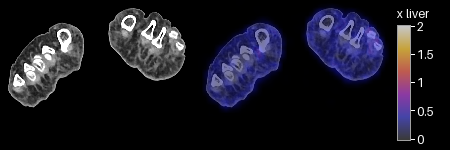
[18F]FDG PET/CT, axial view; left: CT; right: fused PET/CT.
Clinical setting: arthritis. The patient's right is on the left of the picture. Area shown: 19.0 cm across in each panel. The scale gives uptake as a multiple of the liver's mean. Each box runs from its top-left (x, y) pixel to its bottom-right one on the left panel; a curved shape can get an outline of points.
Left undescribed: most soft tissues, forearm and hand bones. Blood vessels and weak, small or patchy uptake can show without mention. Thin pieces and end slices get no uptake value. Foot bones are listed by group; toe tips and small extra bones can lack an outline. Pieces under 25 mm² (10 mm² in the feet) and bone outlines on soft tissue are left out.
The slice passes through the ankles or feet.
| Structure | Location |
|---|---|
| left metatarsal bones | (145, 37) to (153, 43) and (154, 46) to (157, 49) |
| right metatarsal and toe bones | (25, 47) to (53, 80) and (57, 27) to (71, 51) and (14, 75) to (22, 89) |
| left toe bones | (143, 20) to (167, 48) and (120, 15) to (136, 32) and (169, 32) to (176, 39) and (175, 43) to (182, 49) |